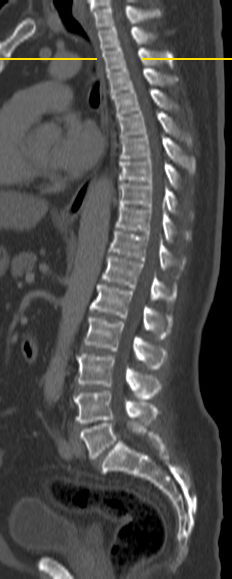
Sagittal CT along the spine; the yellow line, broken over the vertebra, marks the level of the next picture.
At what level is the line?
Level: T3.
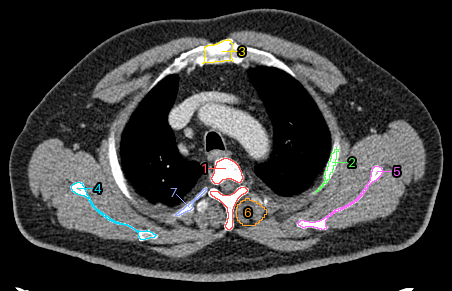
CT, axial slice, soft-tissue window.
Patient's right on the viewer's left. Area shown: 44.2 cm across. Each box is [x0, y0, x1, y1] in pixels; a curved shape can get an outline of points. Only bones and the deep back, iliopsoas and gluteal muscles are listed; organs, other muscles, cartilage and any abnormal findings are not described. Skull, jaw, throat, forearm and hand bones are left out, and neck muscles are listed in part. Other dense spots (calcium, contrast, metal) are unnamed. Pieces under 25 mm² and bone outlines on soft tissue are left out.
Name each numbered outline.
1: T3 vertebra
2: left 3rd rib
3: sternum
4: right scapula
5: left scapula
6: left deep back muscles
7: right 4th rib
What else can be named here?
Part of T4: [199, 201, 206, 208]
Left 2nd rib: [267, 53, 293, 75]
Right 2nd rib: [150, 67, 170, 88]
Right 3rd rib: [110, 146, 130, 197]
Right deep back muscles: [190, 201, 224, 229]